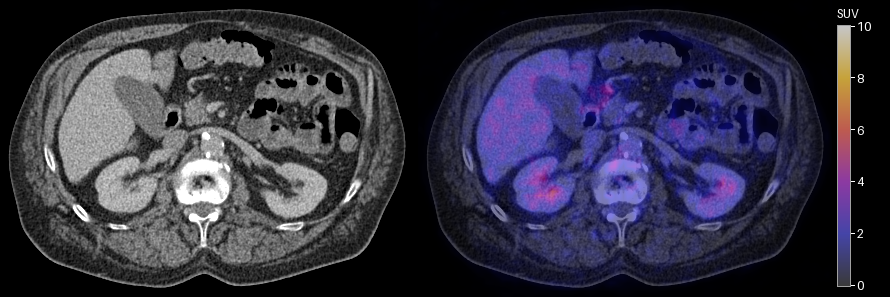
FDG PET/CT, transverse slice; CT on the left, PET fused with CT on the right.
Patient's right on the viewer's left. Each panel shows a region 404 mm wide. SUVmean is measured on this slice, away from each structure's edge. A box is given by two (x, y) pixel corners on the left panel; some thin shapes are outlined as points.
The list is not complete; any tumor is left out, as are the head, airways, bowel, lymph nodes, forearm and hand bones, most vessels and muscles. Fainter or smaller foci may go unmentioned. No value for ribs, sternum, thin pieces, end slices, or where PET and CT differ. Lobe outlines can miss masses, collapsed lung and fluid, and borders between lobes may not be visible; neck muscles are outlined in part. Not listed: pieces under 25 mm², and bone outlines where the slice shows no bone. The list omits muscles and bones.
The slice passes through the abdomen.
The gallbladder is at (114, 75)-(164, 131), mean SUV 1.5, below the liver. The left kidney is at (263, 163)-(327, 217), mean SUV 2.5, similar to the liver. The right kidney is at (95, 156)-(156, 211), mean SUV 2.8, above the liver. Liver (58, 49)-(173, 182): mean SUV 2.4. Pancreas, (185, 96)-(210, 123), mean SUV 1.7, below the liver. The aorta is at (201, 135)-(224, 155), mean SUV 2.2, similar to the liver. IVC (163, 130)-(187, 151): mean SUV 1.8, below the liver.
Increased uptake in or close to the right kidney lies at (118, 188)-(140, 199) and (120, 174)-(127, 180); highest among them: SUV up to 5.3 here.